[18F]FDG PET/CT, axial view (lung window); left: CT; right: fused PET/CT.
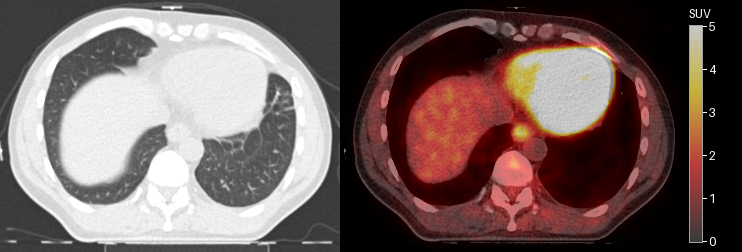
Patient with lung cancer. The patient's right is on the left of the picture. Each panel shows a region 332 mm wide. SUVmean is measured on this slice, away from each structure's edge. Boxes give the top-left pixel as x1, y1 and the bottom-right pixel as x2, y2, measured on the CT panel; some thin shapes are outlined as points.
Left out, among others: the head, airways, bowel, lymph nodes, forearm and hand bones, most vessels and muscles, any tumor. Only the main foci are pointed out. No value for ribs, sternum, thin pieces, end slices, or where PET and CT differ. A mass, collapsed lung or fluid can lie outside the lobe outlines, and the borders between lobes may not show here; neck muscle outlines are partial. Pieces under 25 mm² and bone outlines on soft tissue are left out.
Lower chest and upper abdomen.
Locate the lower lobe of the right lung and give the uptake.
Outline 78,65 116,66 123,74 104,74 93,79 72,97 63,112 60,150 63,165 73,179 86,185 111,179 123,168 127,152 138,135 153,126 165,125 166,144 152,157 142,181 128,196 111,204 89,204 75,198 61,184 47,154 43,112 53,71; mean SUV 0.6, well below the liver.
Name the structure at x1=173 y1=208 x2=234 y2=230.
Left paraspinal muscles, mean SUV 1.1.
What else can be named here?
Upper lobe of the left lung: x1=269 y1=72 x2=291 y2=90
Liver: x1=66 y1=79 x2=157 y2=179; mean SUV 1.9
Lower lobe of the left lung: x1=195 y1=75 x2=296 y2=207; mean SUV 0.5, well below the liver
Right ribs: x1=90 y1=23 x2=116 y2=36 and x1=46 y1=57 x2=57 y2=74 and x1=38 y1=91 x2=45 y2=107 and x1=38 y1=125 x2=42 y2=141 and x1=46 y1=159 x2=54 y2=181 and x1=70 y1=199 x2=92 y2=211
Aorta: x1=180 y1=137 x2=203 y2=161; mean SUV 1.0, below the liver
Right paraspinal muscles: x1=101 y1=206 x2=162 y2=227; mean SUV 0.7
Vertebrae (parts of two levels): x1=148 y1=151 x2=187 y2=184 and x1=147 y1=187 x2=161 y2=200 and x1=173 y1=188 x2=187 y2=200 and x1=150 y1=199 x2=184 y2=230; mean SUV 1.7
Left ventricle: x1=210 y1=60 x2=259 y2=118; above the display maximum of SUV 5
IVC: x1=140 y1=103 x2=169 y2=124; mean SUV 1.2, below the liver
Middle lobe of the right lung: x1=55 y1=28 x2=156 y2=70; mean SUV 0.3, well below the liver
Heart muscle: outline 241,52 256,55 265,66 265,98 257,113 245,124 232,130 213,130 198,119 193,100 210,77 227,60; above the display maximum of SUV 5
Left ribs: x1=246 y1=37 x2=274 y2=61 and x1=292 y1=79 x2=300 y2=96 and x1=298 y1=108 x2=303 y2=125 and x1=297 y1=139 x2=302 y2=154 and x1=283 y1=168 x2=293 y2=188 and x1=240 y1=205 x2=262 y2=216
Right ventricle: x1=164 y1=46 x2=240 y2=101; above the display maximum of SUV 5